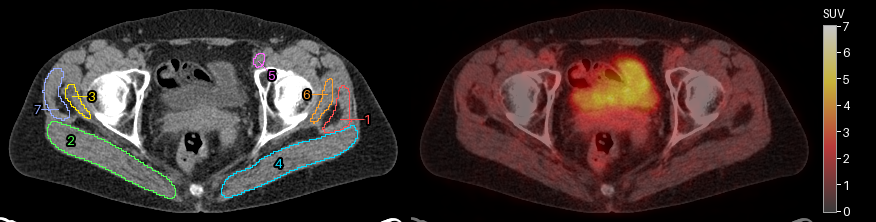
18F-FDG PET/CT, transverse slice; CT on the left, PET fused with CT on the right.
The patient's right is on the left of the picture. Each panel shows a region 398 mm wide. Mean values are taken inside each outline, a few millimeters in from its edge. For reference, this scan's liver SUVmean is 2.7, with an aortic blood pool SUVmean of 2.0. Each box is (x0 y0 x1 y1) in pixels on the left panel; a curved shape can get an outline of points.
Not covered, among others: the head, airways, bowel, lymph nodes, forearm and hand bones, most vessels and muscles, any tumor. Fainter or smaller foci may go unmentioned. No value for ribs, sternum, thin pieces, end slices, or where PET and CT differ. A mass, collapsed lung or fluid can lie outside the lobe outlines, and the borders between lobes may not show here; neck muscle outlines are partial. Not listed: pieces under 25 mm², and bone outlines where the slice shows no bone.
Pelvic level.
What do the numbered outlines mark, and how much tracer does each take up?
1: left gluteus medius, mean SUV 0.8
2: right gluteus maximus, mean SUV 0.8
3: right gluteus minimus
4: left gluteus maximus, mean SUV 0.8
5: left external iliac or femoral vein
6: left gluteus minimus, mean SUV 1.1
7: right gluteus medius, mean SUV 1.0
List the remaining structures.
Bladder: (162 61 247 106); SUV up to 5.3 here
Left external iliac or femoral artery: (264 47 272 55)
Right external iliac or femoral artery: (128 48 137 57)
Right external iliac or femoral vein: (136 54 144 66)
Left iliopsoas muscle: (268 47 309 69); mean SUV 1.0
Right iliopsoas muscle: (95 45 131 67); mean SUV 1.1
Left pelvic bone around the acetabulum: (253 67 304 147); mean SUV 1.0
Right pelvic bone around the acetabulum: (98 68 149 146); mean SUV 0.9
Coccyx or lowest sacrum: (190 185 201 195)
Left femur: (274 73 314 117); mean SUV 0.6
Right femur: (88 72 128 116); mean SUV 0.5
Increased uptake in or close to the bladder lies at (179 61 238 106); SUV up to 5.4 here.